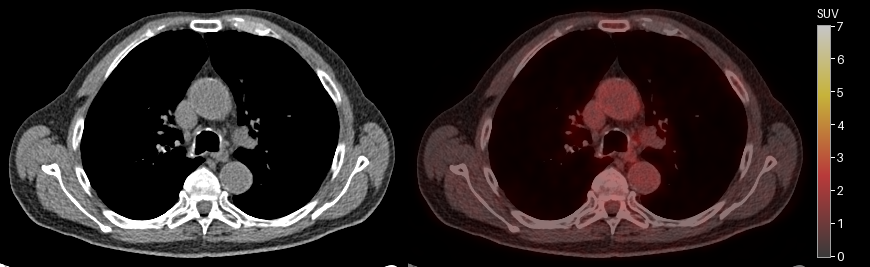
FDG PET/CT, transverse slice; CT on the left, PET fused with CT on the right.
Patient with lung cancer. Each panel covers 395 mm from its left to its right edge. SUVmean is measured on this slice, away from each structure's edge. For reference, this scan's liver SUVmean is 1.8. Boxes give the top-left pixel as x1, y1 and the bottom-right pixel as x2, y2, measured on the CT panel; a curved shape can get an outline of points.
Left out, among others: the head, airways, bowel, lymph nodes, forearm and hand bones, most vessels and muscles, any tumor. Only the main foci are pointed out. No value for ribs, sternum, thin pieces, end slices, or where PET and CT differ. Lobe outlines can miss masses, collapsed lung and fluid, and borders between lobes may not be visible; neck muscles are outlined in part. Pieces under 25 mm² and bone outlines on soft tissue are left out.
Thoracic level.
The left lower lobe is at x1=233 y1=163 x2=329 y2=217, SUVmean 0.3, well below the liver. The right lower lobe is at outline 199,158 200,164 184,178 174,204 157,216 146,219 124,216 108,207 99,196 99,192 152,185 167,175 189,168, SUVmean 0.3, well below the liver. The left upper lobe is at x1=205 y1=31 x2=338 y2=177, SUVmean 0.3, well below the liver. Right upper lobe, x1=81 y1=31 x2=206 y2=191, SUVmean 0.3, well below the liver. The aorta is at x1=190 y1=78 x2=232 y2=119 and x1=219 y1=160 x2=252 y2=193, SUVmean 1.3, below the liver. The left deep back muscles are at x1=210 y1=222 x2=241 y2=239, SUVmean 0.7. Right deep back muscles, x1=167 y1=222 x2=200 y2=237, SUVmean 0.7. Left scapula: outline 361,156 365,157 368,163 352,176 345,191 333,204 312,218 311,216 316,210 334,200 342,191. Right scapula: outline 51,164 58,166 62,184 68,193 90,215 110,230 103,231 70,199 57,177 42,169 42,166. The sternum is at x1=190 y1=20 x2=221 y2=32. Vertebrae (parts of two levels) at x1=184 y1=169 x2=220 y2=191 and outline 193,197 214,197 218,209 234,217 238,226 210,216 213,202 201,198 194,201 197,216 170,227 171,219 187,210 and x1=199 y1=218 x2=211 y2=231. The right ribs are at x1=105 y1=40 x2=140 y2=77 and x1=73 y1=120 x2=83 y2=150 and x1=76 y1=168 x2=91 y2=196 and outline 182,191 188,199 186,208 160,228 121,227 105,214 109,211 130,220 152,220 172,208. Left ribs: x1=265 y1=29 x2=272 y2=36 and x1=318 y1=71 x2=340 y2=105 and x1=332 y1=145 x2=343 y2=179 and outline 223,192 230,204 261,220 277,220 315,202 303,216 288,225 245,225 222,208 219,202.